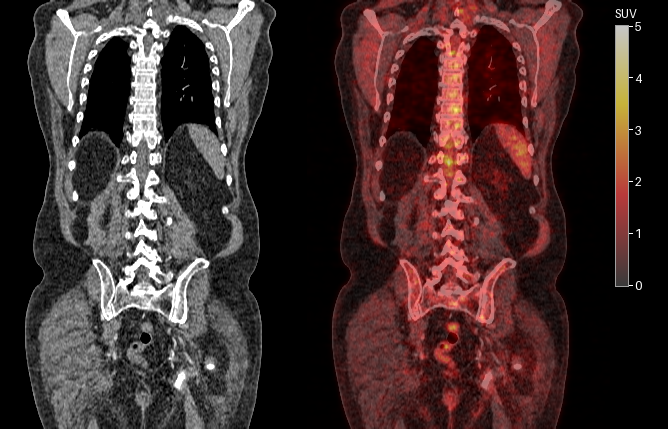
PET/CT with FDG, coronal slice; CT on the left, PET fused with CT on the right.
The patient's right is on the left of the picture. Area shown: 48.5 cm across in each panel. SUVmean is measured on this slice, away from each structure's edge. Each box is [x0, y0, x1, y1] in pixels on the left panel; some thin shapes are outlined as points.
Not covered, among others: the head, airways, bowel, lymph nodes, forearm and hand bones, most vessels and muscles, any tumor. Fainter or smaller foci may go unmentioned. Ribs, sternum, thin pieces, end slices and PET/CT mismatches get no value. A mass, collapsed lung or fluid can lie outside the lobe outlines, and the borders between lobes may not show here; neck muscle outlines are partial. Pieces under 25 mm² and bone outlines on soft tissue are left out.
The plane lies in the back part of the trunk.
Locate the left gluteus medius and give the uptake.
At [188, 272, 212, 334] and [216, 345, 219, 347]; mean SUV 0.8.
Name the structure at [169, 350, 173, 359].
Left pelvic bone.
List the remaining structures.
Left paraspinal muscles: [154, 0, 172, 23] and [160, 244, 165, 248] and [159, 227, 164, 229]; mean SUV 1.6
Left ribs: outline 174,17 180,17 181,19 188,19 189,21 195,22 200,26 201,31 199,31 195,27 192,27 191,25 188,25 187,23 178,23 177,21 173,21 and [162, 30, 168, 36] and [206, 43, 212, 50] and [157, 43, 161, 51] and [211, 56, 217, 63] and [157, 56, 159, 63] and [213, 67, 218, 74] and [213, 81, 218, 91] and [215, 97, 219, 108] and [216, 118, 219, 128] and [221, 144, 226, 154] and [156, 154, 160, 162] and [227, 176, 231, 184] and [222, 208, 228, 213]
Spleen: [187, 124, 224, 179]; mean SUV 1.9
Left scapula: outline 241,0 250,0 250,1 252,2 253,4 253,6 251,7 250,10 248,10 247,12 246,12 245,14 243,15 242,18 240,19 238,23 236,23 235,25 234,25 233,27 232,27 231,29 229,30 229,33 228,34 228,36 229,37 229,40 230,41 230,44 231,45 231,68 230,69 230,72 229,73 229,96 228,97 228,106 225,106 224,104 224,97 226,96 226,90 227,89 227,77 229,74 229,67 230,66 230,52 229,51 229,43 227,40 227,37 226,36 226,34 223,29 221,29 221,28 219,27 218,25 216,25 215,27 210,27 209,25 207,25 206,23 204,23 204,21 206,21 208,22 209,24 210,22 211,22 212,24 220,24 221,26 226,26 227,24 228,24 229,22 232,20 233,17 235,16 238,10 238,4 240,3; mean SUV 1.0
Lower lobe of the left lung: [161, 26, 215, 140]; mean SUV 0.7
Right iliac bone: [91, 259, 114, 319]; mean SUV 1.6
Left ischium: [174, 369, 184, 389]
Left gluteus maximus: outline 213,302 220,303 228,311 242,337 243,347 245,348 243,361 234,378 234,394 221,419 213,415 208,406 208,401 211,397 219,397 226,394 232,379 232,369 230,368 230,343 216,323 212,308; mean SUV 0.7
Right gluteus maximus: [41, 287, 107, 424]; mean SUV 0.7
Upper lobe of the right lung: [99, 36, 127, 55]
Left femur: [207, 363, 212, 370]
Vertebrae (parts of 16 levels): [147, 7, 151, 16] and [165, 15, 170, 23] and [142, 19, 158, 29] and [127, 26, 144, 38] and [152, 30, 161, 38] and [137, 39, 144, 57] and [147, 43, 156, 57] and [134, 58, 156, 72] and [133, 73, 154, 87] and [133, 88, 154, 100] and [131, 103, 156, 117] and [132, 118, 158, 134] and [131, 133, 156, 149] and [130, 152, 135, 164] and [149, 154, 154, 164] and outline 132,169 137,178 137,194 135,198 133,198 135,185 131,181 119,181 117,179 120,174 121,176 125,176 and [146, 170, 158, 186] and [126, 187, 132, 199] and outline 151,187 154,194 163,197 164,201 151,202 149,218 141,211 132,216 131,214 138,200 149,201 and [146, 191, 148, 196] and [126, 210, 130, 216] and [151, 210, 156, 218] and [166, 217, 170, 224] and [133, 219, 151, 239] and [126, 230, 129, 239] and [152, 230, 156, 239] and [132, 240, 151, 258] and outline 154,249 156,249 156,254 161,261 157,259 151,269 141,261 130,273 126,274 126,266 131,266 141,257 151,262 154,256; mean SUV 2.1
Right paraspinal muscles: [104, 197, 132, 267] and [127, 2, 145, 25]; mean SUV 1.0
Lower lobe of the right lung: [79, 54, 129, 145]; mean SUV 0.6
Right ribs: outline 118,28 128,28 129,33 126,33 125,35 119,35 116,33 115,35 110,35 95,44 96,39 102,34 109,34 and [130, 41, 136, 48] and [88, 51, 95, 59] and [132, 54, 136, 63] and [83, 66, 90, 72] and [132, 67, 133, 74] and [81, 79, 87, 87] and [79, 94, 85, 104] and [130, 97, 131, 104] and [77, 112, 81, 123] and [129, 114, 131, 121] and [127, 133, 130, 141] and [72, 137, 76, 147] and [121, 155, 128, 164] and [68, 161, 73, 169] and [72, 191, 76, 199]
Left kidney: [187, 172, 190, 175]
Left iliac bone: outline 201,257 208,260 209,263 207,267 199,269 197,273 193,274 186,285 186,319 184,323 173,321 171,318 173,317 175,302 175,281 194,260; mean SUV 1.5
Right gluteus medius: [83, 264, 99, 299]; mean SUV 0.9
Sacrum: [112, 268, 174, 319]; mean SUV 1.4
Right scapula: outline 58,9 66,11 73,29 77,32 84,32 85,34 99,28 98,31 93,31 87,35 81,33 76,37 68,79 72,97 70,110 68,110 67,75 74,37 60,20 57,14; mean SUV 1.2